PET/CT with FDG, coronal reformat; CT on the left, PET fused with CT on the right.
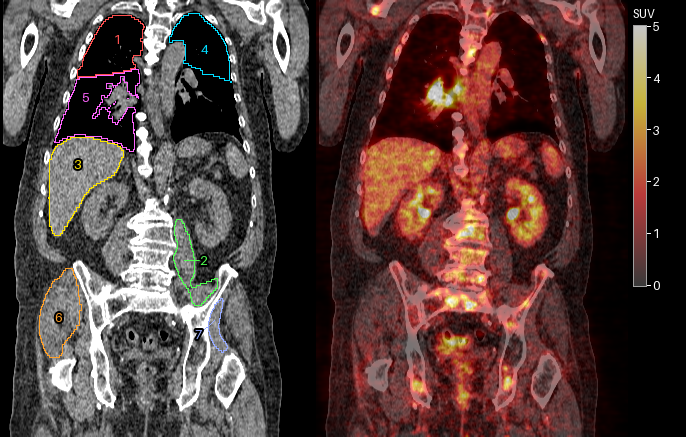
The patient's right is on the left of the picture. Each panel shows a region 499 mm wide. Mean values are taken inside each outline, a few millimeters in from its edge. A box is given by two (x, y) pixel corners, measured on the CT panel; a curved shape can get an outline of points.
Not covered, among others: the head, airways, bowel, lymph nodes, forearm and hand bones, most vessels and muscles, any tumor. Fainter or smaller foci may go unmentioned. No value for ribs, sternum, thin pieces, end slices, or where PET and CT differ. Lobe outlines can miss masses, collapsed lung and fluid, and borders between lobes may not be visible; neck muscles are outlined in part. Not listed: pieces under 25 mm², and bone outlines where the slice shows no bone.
The plane lies in the middle of the trunk.
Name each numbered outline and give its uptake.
1: right upper lobe, SUVmean 0.6
2: left iliopsoas, SUVmean 0.7
3: liver, SUVmean 2.4
4: left upper lobe, SUVmean 0.4
5: right lower lobe, SUVmean 0.6
6: right gluteus medius, SUVmean 0.6
7: left gluteus minimus, SUVmean 0.7
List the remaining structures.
Left adrenal gland: (175, 167)-(182, 177)
Right adrenal gland: (122, 158)-(129, 172)
Left kidney: (188, 178)-(231, 247); SUVmean 2.7
Right kidney: (80, 182)-(128, 239); SUVmean 2.6
Left lower lobe: (171, 64)-(241, 142); SUVmean 0.5
Pancreas: (214, 171)-(219, 177)
Spleen: (225, 143)-(246, 177); SUVmean 1.9
Stomach: (176, 135)-(210, 157); SUVmean 1.9
Aorta: (159, 43)-(184, 119) and (154, 139)-(172, 192); SUVmean 1.8
Portal and splenic vein: (205, 158)-(213, 168)
Pulmonary artery: (186, 71)-(196, 83)
Left gluteus medius: (223, 278)-(250, 348); SUVmean 0.5
Right psoas: (103, 214)-(128, 269); SUVmean 0.9
Right iliacus: (93, 274)-(97, 278)
Left ilium, acetabulum and ischium: outline (222, 264) (228, 264) (237, 272) (237, 275) (230, 279) (209, 315) (209, 320) (207, 321) (209, 359) (200, 373) (196, 398) (192, 404) (179, 410) (175, 399) (179, 398) (182, 393) (183, 362) (190, 340) (190, 330) (186, 322) (188, 308) (190, 306) (192, 308) (203, 306) (217, 292) (220, 284) (219, 270); SUVmean 1.3
Right hip bone: outline (74, 261) (80, 261) (83, 264) (89, 278) (88, 286) (94, 294) (97, 296) (104, 287) (102, 303) (106, 323) (99, 332) (99, 338) (106, 354) (108, 387) (115, 398) (112, 408) (111, 406) (105, 406) (103, 402) (99, 405) (99, 408) (97, 406) (98, 399) (94, 393) (88, 350) (91, 340) (89, 309) (72, 267); SUVmean 1.2
Sacrum: (103, 287)-(174, 322) and (182, 306)-(187, 318); SUVmean 1.5 away from the foci
Left femur: (214, 353)-(244, 408); SUVmean 0.5
Right femur: (49, 358)-(73, 393); SUVmean 0.4
Left humerus: (265, 0)-(288, 70); SUVmean 0.4
Right humerus: (20, 23)-(37, 67); SUVmean 0.5
Left scapula: (222, 0)-(265, 23); SUVmean 1.0
Right scapula: (51, 0)-(82, 18); SUVmean 2.0
Vertebrae (parts of 14 levels): (144, 0)-(156, 7) and (168, 0)-(188, 7) and (147, 8)-(171, 33) and (146, 30)-(168, 46) and (146, 43)-(163, 59) and (146, 58)-(156, 63) and (140, 129)-(144, 132) and (138, 133)-(146, 149) and (142, 152)-(146, 157) and (140, 161)-(148, 168) and (140, 169)-(150, 175) and (147, 201)-(153, 203) and (133, 203)-(170, 222) and (130, 223)-(174, 245) and (129, 246)-(171, 271) and (121, 266)-(173, 290); SUVmean 2.1 outside the foci
Right ribs: (112, 2)-(140, 10) and (94, 15)-(102, 23) and (86, 32)-(92, 42) and (79, 45)-(84, 59) and (70, 68)-(75, 78) and (63, 92)-(68, 102) and (53, 116)-(59, 130) and (44, 150)-(48, 162) and (41, 184)-(44, 192) and (39, 210)-(42, 215)
Left ribs: (172, 13)-(180, 20) and (205, 15)-(215, 23) and (225, 38)-(229, 44) and (229, 54)-(234, 63) and (230, 73)-(235, 82) and (233, 94)-(239, 100) and (238, 116)-(243, 127) and (243, 141)-(248, 151) and (249, 167)-(254, 175) and (251, 195)-(255, 205) and (249, 221)-(251, 226)
On PET there is increased uptake at (191, 208)-(201, 218), (212, 197)-(217, 202) and (216, 210)-(219, 215), in or next to the left kidney (brightest of these: peak above SUV 5, the top of the scale). Increased uptake in or close to the right kidney lies at (101, 193)-(105, 198), (101, 206)-(113, 217) and (112, 189)-(117, 192); brightest of these: peak above SUV 5, the top of the scale.
An area of increased uptake lies in the chest, right of the midline, next to the right lower lobe, covering (111, 79)-(148, 106); peak above SUV 5, the top of the scale. Focal uptake in the sacrum, at (149, 302)-(159, 308): peak above SUV 5, the top of the scale. A focus of increased uptake lies in the spine, at (143, 225)-(157, 235); peak above SUV 5, the top of the scale. Focal uptake in the sacrum, at (130, 296)-(139, 305): peak above SUV 5, the top of the scale. Focal uptake at the edge of the spine, at (153, 51)-(157, 55): peak SUV 4.6 in this picture. At the edge of a vertebra, degenerative change or muscle can take up FDG; infection, inflammation or a tumor can look the same.
Further areas of uptake in the abdomen or pelvis: (130, 339)-(148, 344); peak SUV 4.9 in this picture.